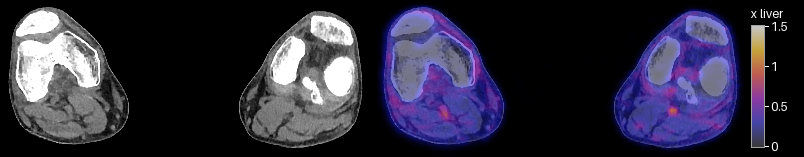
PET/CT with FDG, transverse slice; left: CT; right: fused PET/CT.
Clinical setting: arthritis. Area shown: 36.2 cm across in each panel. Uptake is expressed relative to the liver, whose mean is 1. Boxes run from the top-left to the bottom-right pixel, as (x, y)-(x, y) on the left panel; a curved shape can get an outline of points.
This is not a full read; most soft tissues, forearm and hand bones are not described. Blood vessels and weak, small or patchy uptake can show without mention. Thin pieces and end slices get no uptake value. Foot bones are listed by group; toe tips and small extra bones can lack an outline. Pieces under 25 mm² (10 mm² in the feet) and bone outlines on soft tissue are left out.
At or near the knees.
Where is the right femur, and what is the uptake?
At (15, 30)-(100, 100); mean uptake 0.1 times the liver's.
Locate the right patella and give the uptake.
At (16, 10)-(58, 37); mean uptake 0.2 times the liver's.
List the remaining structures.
Left patella: (311, 15)-(353, 43); mean uptake 0.1 times the liver's
Left femur: (271, 35)-(306, 86) and (323, 55)-(353, 97); mean uptake 0.1 times the liver's
Left tibia: (300, 75)-(335, 108)